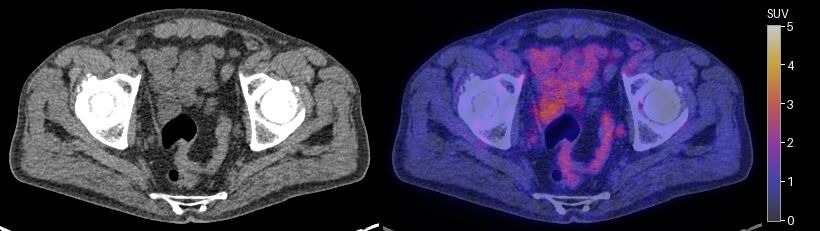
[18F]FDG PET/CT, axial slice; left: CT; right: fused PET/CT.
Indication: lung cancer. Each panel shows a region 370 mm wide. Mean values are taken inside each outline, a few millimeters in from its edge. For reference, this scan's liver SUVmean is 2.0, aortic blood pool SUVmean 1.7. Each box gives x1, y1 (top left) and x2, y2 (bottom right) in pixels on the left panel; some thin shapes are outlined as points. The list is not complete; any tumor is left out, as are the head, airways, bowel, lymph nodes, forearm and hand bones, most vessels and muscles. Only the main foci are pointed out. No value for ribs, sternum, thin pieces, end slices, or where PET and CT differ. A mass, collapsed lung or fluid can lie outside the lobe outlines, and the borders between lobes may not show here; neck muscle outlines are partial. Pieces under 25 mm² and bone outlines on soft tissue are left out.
The slice passes through the pelvis.
Outlined structures:
- Left external iliac or femoral artery: x1=259 y1=48 x2=270 y2=58
- Right external iliac or femoral artery: x1=111 y1=48 x2=123 y2=58
- Left external iliac or femoral vein: x1=245 y1=55 x2=260 y2=69
- Right external iliac or femoral vein: x1=122 y1=53 x2=137 y2=67
- Left gluteus maximus: outline 348,144 354,147 354,164 343,174 285,184 249,203 231,201 234,193 268,168 282,162 324,158; SUVmean 0.8
- Right gluteus maximus: outline 30,145 50,155 80,159 123,176 155,202 155,207 128,203 80,184 31,174 24,163 25,151; SUVmean 0.7
- Left gluteus medius: x1=305 y1=96 x2=349 y2=155; SUVmean 0.8
- Right gluteus medius: x1=27 y1=88 x2=63 y2=150; SUVmean 0.8
- Left gluteus minimus: outline 322,85 327,85 330,90 326,120 306,140 291,144 315,112; SUVmean 0.9
- Right gluteus minimus: outline 57,87 73,117 89,131 92,140 71,134 54,120 51,102; SUVmean 1.0
- Left iliopsoas: x1=261 y1=51 x2=309 y2=77; SUVmean 0.9
- Right iliopsoas: x1=71 y1=48 x2=121 y2=74; SUVmean 0.9
- Left ilium and acetabulum: x1=239 y1=73 x2=303 y2=150; SUVmean 1.0
- Right ilium and acetabulum: x1=76 y1=73 x2=140 y2=149; SUVmean 0.9
- Sacrum: outline 222,192 226,193 226,197 208,201 203,211 201,205 196,203 181,204 180,212 174,211 173,205 164,198 153,198 150,195 213,196
- Left femur: x1=260 y1=88 x2=298 y2=124; SUVmean 0.6
- Right femur: x1=91 y1=94 x2=111 y2=116